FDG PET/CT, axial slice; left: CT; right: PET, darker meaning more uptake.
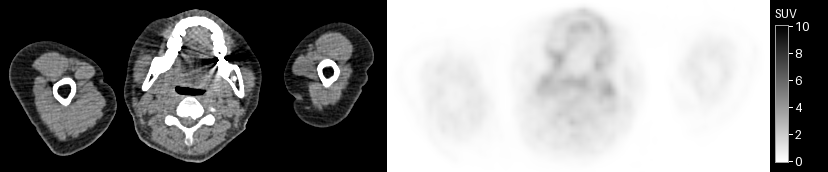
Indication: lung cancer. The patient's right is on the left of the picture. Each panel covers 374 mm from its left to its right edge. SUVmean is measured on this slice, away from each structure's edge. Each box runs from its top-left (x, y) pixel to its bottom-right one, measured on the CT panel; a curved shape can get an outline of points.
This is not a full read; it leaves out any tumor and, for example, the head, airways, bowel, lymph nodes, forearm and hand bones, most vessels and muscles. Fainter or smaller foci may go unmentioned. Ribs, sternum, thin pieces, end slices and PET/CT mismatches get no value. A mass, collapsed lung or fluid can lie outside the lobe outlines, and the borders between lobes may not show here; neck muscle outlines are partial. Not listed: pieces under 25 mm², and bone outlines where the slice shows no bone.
Level of the middle cervical spine.
Structures:
- Left humerus: (318, 59) to (339, 87); SUVmean 0.4
- Right humerus: (53, 78) to (75, 105); SUVmean 0.6
- Cervical vertebrae (parts of two levels): (178, 97) to (201, 116) and (176, 108) to (183, 114) and (194, 109) to (203, 118) and outline (210, 114) (213, 117) (212, 124) (202, 122) (193, 131) (190, 144) (185, 142) (187, 134) (177, 124) (165, 122) (165, 117) (170, 115) (175, 117) (184, 128) (190, 129)
A focus of increased uptake lies at the level of the middle of the neck, right of the midline, in front of the spine, at (165, 53) to (176, 67); peak SUV 3.4 in this picture. A focus of increased uptake lies at the level of the middle of the neck, left of the midline, in front of the spine, at (214, 83) to (226, 95); peak SUV 3.4 in this picture. There is a focus of increased uptake at the level of the middle of the neck, left of the midline, in front of the spine (peak SUV 3.0 in this picture), at (208, 61) to (214, 69). A focus of increased uptake lies at the level of the middle of the neck, right of the midline, in front of the spine, at (154, 77) to (164, 87); peak SUV 3.0 in this picture. There is a focus of increased uptake at the level of the middle of the neck, near the midline, in front of the spine (peak SUV 2.9 in this picture), at (174, 78) to (199, 88).